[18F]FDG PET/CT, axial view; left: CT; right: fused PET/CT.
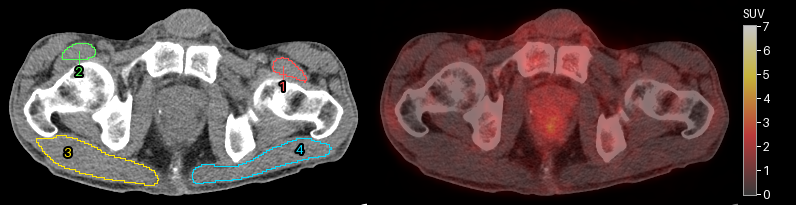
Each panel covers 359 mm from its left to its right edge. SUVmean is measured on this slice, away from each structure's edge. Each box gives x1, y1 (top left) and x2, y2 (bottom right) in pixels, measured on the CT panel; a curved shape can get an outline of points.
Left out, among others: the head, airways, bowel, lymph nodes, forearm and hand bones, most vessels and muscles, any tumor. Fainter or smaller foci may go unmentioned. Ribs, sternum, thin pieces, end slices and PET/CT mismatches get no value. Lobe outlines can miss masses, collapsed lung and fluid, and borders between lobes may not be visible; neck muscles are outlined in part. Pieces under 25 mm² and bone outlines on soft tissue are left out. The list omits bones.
Pelvic level.
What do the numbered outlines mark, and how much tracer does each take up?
1: left iliopsoas, SUVmean about 0.8
2: right iliopsoas, SUVmean about 0.9
3: right gluteus maximus, SUVmean about 0.6
4: left gluteus maximus, SUVmean about 0.6
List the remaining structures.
Left femoral artery: x1=258 y1=53 x2=266 y2=62
Right femoral artery: x1=98 y1=41 x2=106 y2=48